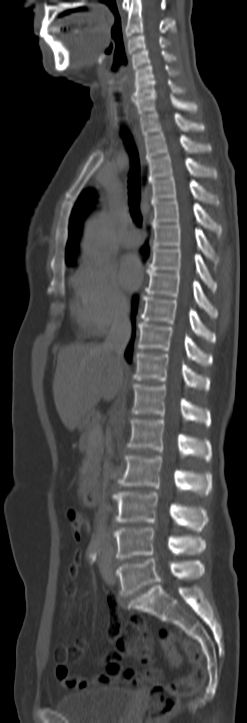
CT, side view through the middle of the spine, bone window.
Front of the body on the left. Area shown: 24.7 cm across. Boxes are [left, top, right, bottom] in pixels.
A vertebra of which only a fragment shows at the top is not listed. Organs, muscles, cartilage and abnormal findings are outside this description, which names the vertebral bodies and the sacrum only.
The vertebral bodies shown are:
C2: [125, 0, 142, 35] (only partly shown)
C3: [128, 36, 143, 50]
C4: [132, 52, 147, 65]
C5: [135, 68, 152, 80]
C6: [135, 81, 153, 95]
C7: [137, 96, 153, 110]
T1: [142, 114, 160, 131]
T2: [145, 135, 166, 155]
T3: [148, 157, 172, 176]
T4: [151, 180, 175, 197]
T5: [153, 201, 178, 221]
T6: [154, 225, 180, 245]
T7: [151, 249, 180, 269]
T8: [148, 273, 178, 296]
T9: [143, 300, 176, 321]
T10: [140, 325, 170, 347]
T11: [137, 354, 167, 378]
T12: [134, 384, 164, 413]
L1: [131, 420, 163, 449]
L2: [122, 456, 162, 485]
L3: [117, 492, 156, 521]
L4: [117, 528, 152, 557]
L5: [119, 561, 157, 593]
Sacrum and coccyx: [128, 585, 223, 710]